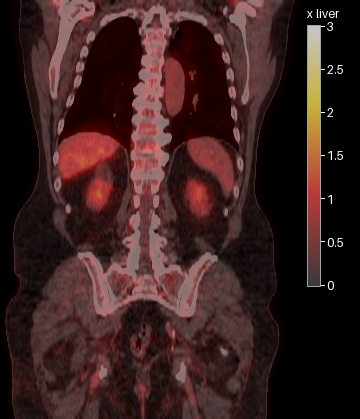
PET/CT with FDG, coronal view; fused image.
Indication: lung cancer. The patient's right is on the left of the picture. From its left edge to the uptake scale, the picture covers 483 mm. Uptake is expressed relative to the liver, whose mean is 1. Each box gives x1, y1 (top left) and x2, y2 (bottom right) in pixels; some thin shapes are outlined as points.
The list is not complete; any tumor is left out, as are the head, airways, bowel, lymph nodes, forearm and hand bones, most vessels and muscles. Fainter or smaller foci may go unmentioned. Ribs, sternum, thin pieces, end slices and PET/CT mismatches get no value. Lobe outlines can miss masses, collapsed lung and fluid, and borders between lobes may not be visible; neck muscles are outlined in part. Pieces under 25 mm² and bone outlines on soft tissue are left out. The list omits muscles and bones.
The plane lies in the back part of the trunk.
Structures:
Left kidney: x1=186 y1=181 x2=209 y2=215; mean uptake 1.1 times the liver's
Right kidney: x1=86 y1=166 x2=112 y2=208; mean uptake 1.0 times the liver's
Liver: x1=59 y1=131 x2=118 y2=177; mean uptake on this slice 1.0 times the whole liver's mean
Left lower lobe: x1=170 y1=41 x2=237 y2=149; mean uptake 0.2 times the liver's
Right lower lobe: x1=60 y1=50 x2=140 y2=146; mean uptake 0.3 times the liver's
Left upper lobe: x1=175 y1=22 x2=221 y2=58; mean uptake 0.2 times the liver's
Right upper lobe: x1=86 y1=19 x2=140 y2=68; mean uptake 0.2 times the liver's
Spleen: x1=187 y1=138 x2=233 y2=196; mean uptake 0.7 times the liver's
Aorta: x1=165 y1=56 x2=183 y2=118; mean uptake 0.7 times the liver's